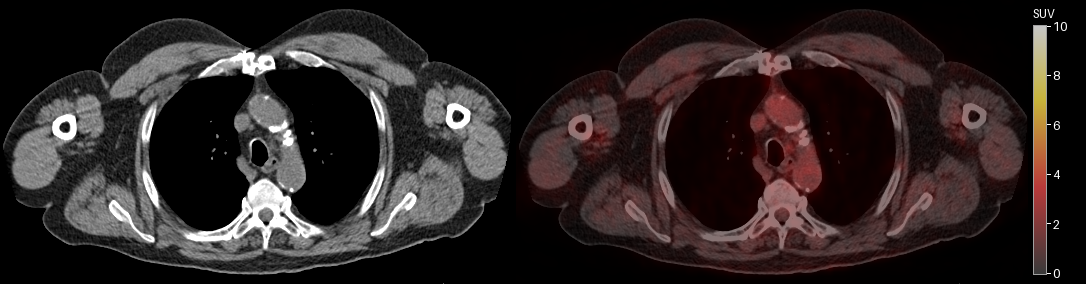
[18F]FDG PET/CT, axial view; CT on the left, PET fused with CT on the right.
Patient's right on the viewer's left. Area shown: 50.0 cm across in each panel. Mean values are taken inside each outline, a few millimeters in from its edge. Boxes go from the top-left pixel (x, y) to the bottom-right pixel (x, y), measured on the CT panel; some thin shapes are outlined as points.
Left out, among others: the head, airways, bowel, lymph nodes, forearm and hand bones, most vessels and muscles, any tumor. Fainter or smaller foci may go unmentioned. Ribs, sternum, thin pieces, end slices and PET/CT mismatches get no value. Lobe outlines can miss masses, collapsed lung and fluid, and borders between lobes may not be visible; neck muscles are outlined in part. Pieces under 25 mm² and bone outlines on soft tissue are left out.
Thoracic level.
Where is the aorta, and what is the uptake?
At (277, 147) to (305, 191) and (249, 95) to (285, 128); SUVmean 2.0.
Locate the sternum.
At (241, 52) to (274, 74).
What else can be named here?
Right upper lobe: (151, 76) to (251, 226); SUVmean 0.4
Right lower lobe: outline (237, 204) (239, 206) (236, 212) (227, 223) (211, 229) (198, 228) (216, 220)
Left scapula: outline (408, 193) (415, 196) (413, 205) (407, 210) (399, 210) (381, 233) (373, 234) (388, 221) (394, 209)
Left deep back muscles: (272, 230) to (307, 248); SUVmean 0.7
Vertebrae (parts of three levels): (249, 179) to (283, 203) and (254, 206) to (263, 214) and (268, 206) to (299, 235) and (235, 215) to (262, 235) and (271, 218) to (274, 225) and (261, 227) to (271, 245)
Right deep back muscles: (228, 230) to (260, 251); SUVmean 0.9
Right ribs: (198, 67) to (210, 77) and (143, 107) to (154, 143) and (143, 172) to (159, 208) and outline (243, 199) (247, 201) (250, 212) (232, 232) (230, 239) (195, 240) (184, 234) (213, 232) (227, 226) (241, 213)
Right humerus: (52, 114) to (76, 139); SUVmean 1.1
Right scapula: outline (113, 200) (129, 215) (133, 225) (140, 232) (153, 239) (143, 238) (127, 222) (118, 219) (109, 208)
Left humerus: (446, 103) to (469, 128); SUVmean 0.6
Left lower lobe: (292, 179) to (365, 222); SUVmean 0.4
Left ribs: (310, 55) to (333, 68) and (371, 92) to (384, 131) and outline (383, 169) (382, 180) (374, 199) (362, 214) (358, 214) (378, 172) and outline (285, 198) (289, 200) (289, 209) (297, 218) (316, 227) (319, 231) (303, 235) (282, 210)
Left upper lobe: (268, 67) to (377, 185); SUVmean 0.5